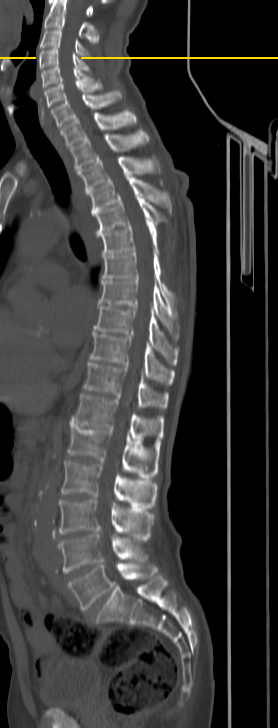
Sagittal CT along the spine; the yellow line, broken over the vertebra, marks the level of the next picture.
The slice is at C4.
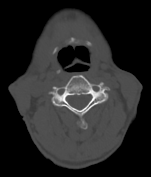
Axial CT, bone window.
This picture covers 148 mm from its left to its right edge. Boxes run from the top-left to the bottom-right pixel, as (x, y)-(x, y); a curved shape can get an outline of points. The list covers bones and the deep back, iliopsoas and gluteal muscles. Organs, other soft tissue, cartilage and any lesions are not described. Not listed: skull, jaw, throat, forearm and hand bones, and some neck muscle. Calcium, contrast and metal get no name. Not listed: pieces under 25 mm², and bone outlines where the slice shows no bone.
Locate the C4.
At (50, 75)-(108, 116).
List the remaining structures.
Part of C3: (78, 120)-(87, 128)